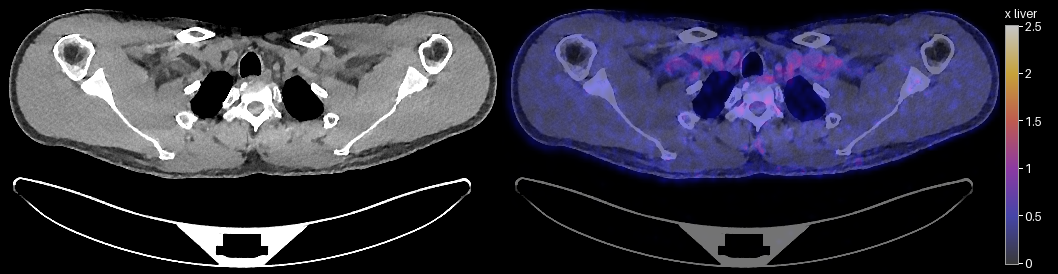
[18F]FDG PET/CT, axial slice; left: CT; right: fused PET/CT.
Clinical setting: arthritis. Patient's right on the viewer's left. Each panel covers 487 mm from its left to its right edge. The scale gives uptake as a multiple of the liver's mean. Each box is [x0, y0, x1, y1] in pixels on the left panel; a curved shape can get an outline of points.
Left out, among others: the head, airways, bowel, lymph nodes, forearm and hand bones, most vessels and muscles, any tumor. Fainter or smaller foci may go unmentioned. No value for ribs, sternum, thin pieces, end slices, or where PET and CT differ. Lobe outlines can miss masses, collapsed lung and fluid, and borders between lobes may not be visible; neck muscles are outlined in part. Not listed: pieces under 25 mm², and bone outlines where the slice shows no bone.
Lower neck and top of the chest.
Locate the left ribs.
At [310, 83, 326, 97] and [274, 89, 282, 101] and [324, 113, 339, 126].
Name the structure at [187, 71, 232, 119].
Right upper lobe, mean uptake 0.3 times the liver's.
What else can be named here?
Vertebra: [227, 83, 278, 137]; mean uptake 0.7 times the liver's
Right humerus: [53, 34, 92, 79]; mean uptake 0.2 times the liver's
Left humerus: [419, 34, 452, 73]; mean uptake 0.1 times the liver's
Right clavicle: [179, 26, 220, 41]; mean uptake 0.2 times the liver's
Right deep back muscles: [215, 119, 249, 151]; mean uptake 0.3 times the liver's
Left scapula: outline 411,68 426,75 426,85 402,99 390,116 359,137 346,156 337,154 393,110 400,86; mean uptake 0.5 times the liver's
Right scapula: outline 95,69 103,72 115,107 129,125 152,138 162,151 172,155 171,159 162,159 155,146 135,133 105,100 82,90 82,78; mean uptake 0.4 times the liver's
Left upper lobe: [282, 75, 326, 120]; mean uptake 0.3 times the liver's
Left deep back muscles: [260, 123, 289, 152]; mean uptake 0.3 times the liver's
Right ribs: [184, 79, 199, 94] and [221, 89, 239, 111] and [175, 112, 200, 128]
Left clavicle: [287, 31, 326, 47]; mean uptake 0.2 times the liver's